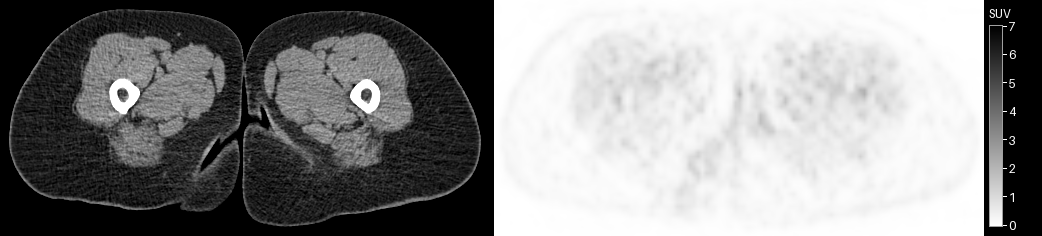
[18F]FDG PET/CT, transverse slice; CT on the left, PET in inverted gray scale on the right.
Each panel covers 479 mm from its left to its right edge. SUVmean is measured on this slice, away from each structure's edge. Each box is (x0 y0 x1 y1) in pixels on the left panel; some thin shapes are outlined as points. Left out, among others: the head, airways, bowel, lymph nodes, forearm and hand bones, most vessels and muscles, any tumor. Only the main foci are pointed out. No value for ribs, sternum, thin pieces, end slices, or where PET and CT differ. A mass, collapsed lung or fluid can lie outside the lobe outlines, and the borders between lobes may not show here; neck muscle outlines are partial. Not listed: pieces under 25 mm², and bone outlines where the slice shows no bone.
Upper thighs.
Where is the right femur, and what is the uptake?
At (109 78 139 113); SUVmean 0.9.
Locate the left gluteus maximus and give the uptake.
At (334 128 376 163); SUVmean 0.6.
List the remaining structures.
Left femur: (351 79 380 112); SUVmean 1.2
Right gluteus maximus: (114 127 159 163); SUVmean 0.5